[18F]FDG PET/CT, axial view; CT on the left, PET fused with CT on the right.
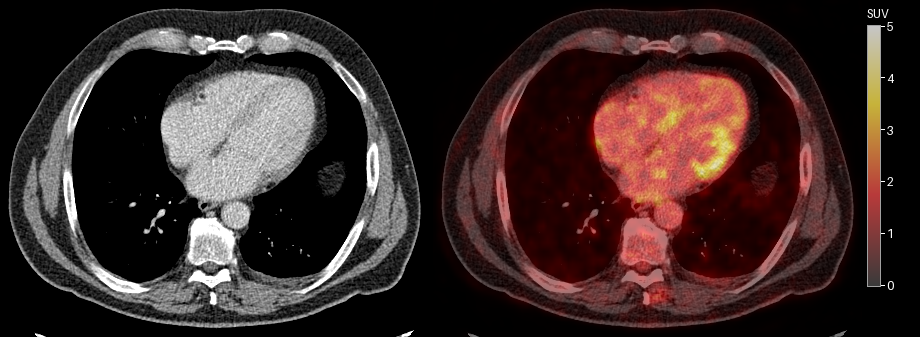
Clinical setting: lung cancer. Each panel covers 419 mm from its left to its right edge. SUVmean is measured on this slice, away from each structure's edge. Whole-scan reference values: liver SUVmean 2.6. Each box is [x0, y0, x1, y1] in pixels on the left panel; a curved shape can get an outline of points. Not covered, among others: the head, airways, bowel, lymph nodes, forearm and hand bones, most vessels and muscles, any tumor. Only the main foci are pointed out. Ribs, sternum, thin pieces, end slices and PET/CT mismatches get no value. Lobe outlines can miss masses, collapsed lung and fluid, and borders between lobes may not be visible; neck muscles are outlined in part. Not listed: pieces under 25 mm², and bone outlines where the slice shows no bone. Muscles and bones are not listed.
Chest.
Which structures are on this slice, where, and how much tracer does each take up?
Anatomy and uptake:
Lower lobe of the left lung: [241, 160, 366, 281]; mean SUV 0.6, well below the liver
Lower lobe of the right lung: [73, 162, 198, 281]; mean SUV 0.5, well below the liver
Middle lobe of the right lung: [73, 49, 215, 173]; mean SUV 0.4, well below the liver
Upper lobe of the left lung: outline 284,52 303,52 317,57 337,74 355,97 366,129 364,161 333,159 314,170 293,175 305,156 327,135 327,97 314,71 300,65 267,64 251,58 256,54 274,56; mean SUV 0.3, well below the liver
Heart muscle: outline 284,77 303,80 312,89 317,100 317,122 311,141 292,170 274,181 262,181 261,176 288,155 304,130 308,118 308,99 304,89 294,84 279,88 247,127 227,142 224,133 251,100; mean SUV 2.6, similar to the liver
Left atrium: [188, 146, 258, 198]; mean SUV 1.9, below the liver
Right atrium: [159, 102, 221, 167]; mean SUV 1.9, below the liver
Left ventricle: [227, 85, 307, 176]; mean SUV 2.1, below the liver
Right ventricle: [195, 69, 283, 133]; mean SUV 1.8, below the liver
Aorta: [221, 202, 249, 228]; mean SUV 1.7, below the liver